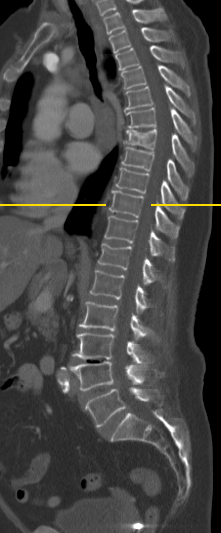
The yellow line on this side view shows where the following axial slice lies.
Level: T10.
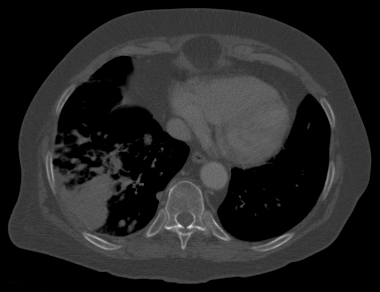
Axial CT, bone window.
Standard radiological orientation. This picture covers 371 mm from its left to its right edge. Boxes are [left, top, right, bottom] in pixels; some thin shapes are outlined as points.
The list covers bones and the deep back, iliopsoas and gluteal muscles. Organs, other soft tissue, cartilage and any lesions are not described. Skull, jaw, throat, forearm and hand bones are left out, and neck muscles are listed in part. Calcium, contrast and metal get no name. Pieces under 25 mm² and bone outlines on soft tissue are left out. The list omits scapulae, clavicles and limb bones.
Labeled structures:
- Part of T9: [179, 232, 190, 248]
- T10 vertebra: [161, 180, 210, 236]
- Left 7th rib: [321, 99, 333, 125]
- Left 8th rib: [324, 160, 333, 198]
- Left 9th rib: [253, 232, 293, 250]
- Left 10th rib: [204, 212, 230, 241]
- Right 7th rib: [56, 85, 73, 111]
- Right 8th rib: [45, 151, 53, 191]
- Right 9th rib: [82, 232, 120, 248]
- Right 10th rib: [145, 210, 164, 236]
- Left deep back muscles: [188, 236, 238, 259]
- Right deep back muscles: [130, 236, 178, 256]